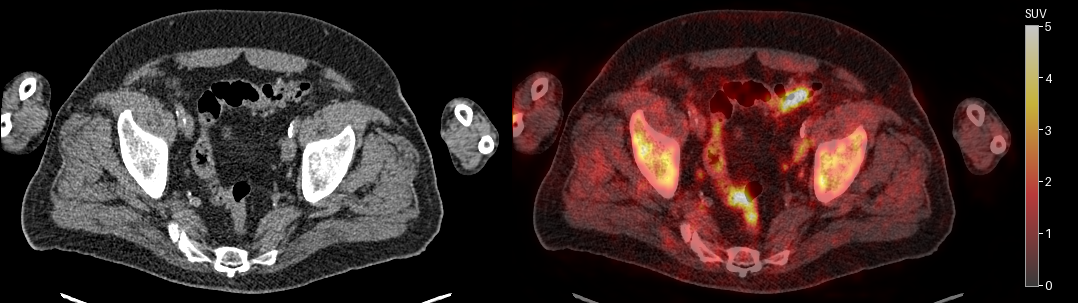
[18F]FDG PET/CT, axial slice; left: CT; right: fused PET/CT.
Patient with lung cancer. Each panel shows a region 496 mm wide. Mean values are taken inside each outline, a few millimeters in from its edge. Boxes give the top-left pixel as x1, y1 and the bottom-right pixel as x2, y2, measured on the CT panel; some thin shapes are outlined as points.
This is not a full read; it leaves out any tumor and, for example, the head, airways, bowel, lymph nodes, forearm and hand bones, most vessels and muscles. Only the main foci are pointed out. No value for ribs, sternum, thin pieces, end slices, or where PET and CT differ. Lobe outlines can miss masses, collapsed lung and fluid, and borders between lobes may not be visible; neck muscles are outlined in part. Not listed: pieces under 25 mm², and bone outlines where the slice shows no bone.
Pelvic level.
| Structure | Location | Uptake |
|---|---|---|
| left external iliac artery | x1=288 y1=117 x2=300 y2=136 | - |
| right external iliac or femoral artery | x1=175 y1=103 x2=183 y2=121 | - |
| left external iliac vein | x1=281 y1=135 x2=296 y2=159 | mean SUV 2.5 |
| right iliac vein | x1=181 y1=114 x2=193 y2=136 | - |
| left gluteus maximus | x1=281 y1=217 x2=404 y2=264 | mean SUV 0.6 |
| right gluteus maximus | outline 58,195 66,195 81,203 113,206 137,215 170,239 185,261 182,264 166,261 148,248 116,234 61,224 52,213 | mean SUV 0.7 |
| left gluteus medius | x1=328 y1=149 x2=411 y2=218 | mean SUV 0.9 |
| right gluteus medius | x1=60 y1=132 x2=108 y2=201 | mean SUV 1.1 |
| left gluteus minimus | outline 371,135 382,145 376,170 348,196 338,197 | mean SUV 0.8 |
| right gluteus minimus | outline 95,120 105,123 111,148 136,187 118,182 98,161 91,139 | mean SUV 0.9 |
| left iliopsoas muscle | x1=300 y1=102 x2=374 y2=139 | mean SUV 1.2 |
| right iliopsoas muscle | x1=107 y1=91 x2=171 y2=137 | mean SUV 1.2 |
| left iliac bone | x1=301 y1=126 x2=354 y2=201 | mean SUV 2.5 |
| right iliac bone | x1=118 y1=111 x2=166 y2=197 and x1=169 y1=223 x2=177 y2=236 | mean SUV 2.7 |
| sacrum | outline 183,232 185,234 185,236 187,237 188,241 201,254 205,255 212,262 214,261 215,257 217,256 214,251 215,249 218,248 237,248 238,249 242,249 243,251 247,252 247,259 248,260 256,259 260,255 267,254 268,252 271,251 277,251 276,252 276,256 274,257 274,261 271,264 261,264 260,262 254,262 253,264 248,266 247,270 243,271 238,271 237,270 231,276 229,276 227,271 217,270 214,267 214,263 213,262 210,261 191,261 188,258 188,255 186,254 186,252 181,250 180,245 178,244 180,242 180,237 | mean SUV 1.1 |
There is increased uptake outside the named organs at x1=270 y1=89 x2=294 y2=108 and x1=220 y1=192 x2=238 y2=205 (brightest of these: peak above the display maximum of SUV 5).